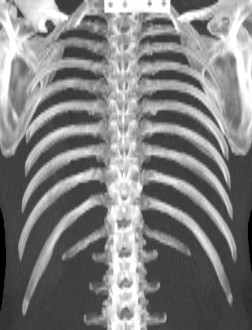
Thick-slab coronal CT projection of the posterior ribs.
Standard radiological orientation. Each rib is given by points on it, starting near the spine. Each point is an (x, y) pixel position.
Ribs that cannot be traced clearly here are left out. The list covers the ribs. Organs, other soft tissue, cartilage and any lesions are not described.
Right 1st rib: (97, 3) (76, 10)
Right 2nd rib: (96, 12)
Right 3rd rib: (95, 26)
Right 4th rib: (94, 46) (73, 41)
Right 5th rib: (94, 66) (73, 61)
Right 6th rib: (93, 86) (73, 84) (52, 88)
Right 7th rib: (94, 105) (73, 105) (52, 112)
Right 8th rib: (94, 129) (73, 130) (53, 138)
Right 9th rib: (95, 150) (74, 154) (53, 166)
Right 10th rib: (95, 173) (74, 180) (53, 194)
Right 11th rib: (95, 200) (74, 214) (54, 237)
Right 12th rib: (95, 235) (75, 248)
Left 1st rib: (155, 4) (175, 22)
Left 2nd rib: (154, 14) (194, 31)
Left 3rd rib: (153, 31) (173, 31)
Left 4th rib: (152, 48) (173, 46)
Left 5th rib: (152, 68) (173, 65) (193, 75)
Left 6th rib: (152, 84) (173, 84) (193, 91)
Left 7th rib: (152, 106) (173, 105) (194, 113)
Left 8th rib: (152, 128) (173, 128) (194, 138)
Left 9th rib: (153, 150) (174, 155) (195, 166)
Left 10th rib: (153, 175) (174, 181) (195, 195)
Left 11th rib: (154, 203) (174, 212) (195, 228)
Left 12th rib: (154, 234) (175, 243)